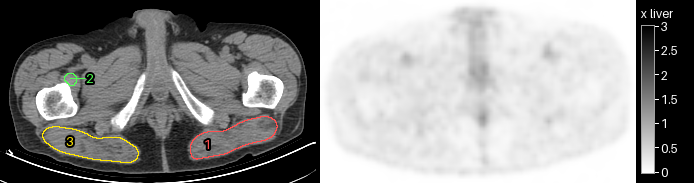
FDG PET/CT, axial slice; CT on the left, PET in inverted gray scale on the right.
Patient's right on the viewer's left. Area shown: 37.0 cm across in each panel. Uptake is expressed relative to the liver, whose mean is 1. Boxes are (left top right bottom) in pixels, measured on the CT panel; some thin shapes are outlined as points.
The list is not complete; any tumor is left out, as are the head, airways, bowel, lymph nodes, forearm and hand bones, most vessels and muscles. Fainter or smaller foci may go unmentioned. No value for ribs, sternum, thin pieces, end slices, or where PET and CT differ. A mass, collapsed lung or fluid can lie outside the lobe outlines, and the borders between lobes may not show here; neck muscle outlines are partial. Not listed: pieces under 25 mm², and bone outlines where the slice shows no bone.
Pelvis.
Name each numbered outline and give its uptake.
1: left gluteus maximus, mean uptake 0.2 times the liver's
2: right iliopsoas
3: right gluteus maximus, mean uptake 0.3 times the liver's
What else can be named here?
Left inferior pubic (ischiopubic) ramus and ischium: outline 170,70 176,72 189,92 213,112 208,123 201,122 188,108; mean uptake 0.2 times the liver's
Right inferior pubic (ischiopubic) ramus and ischium: outline 143,74 143,87 133,111 123,127 118,128 111,121 130,101
Left femur: (243 72 283 108); mean uptake 0.2 times the liver's
Right femur: (36 83 76 119); mean uptake 0.2 times the liver's